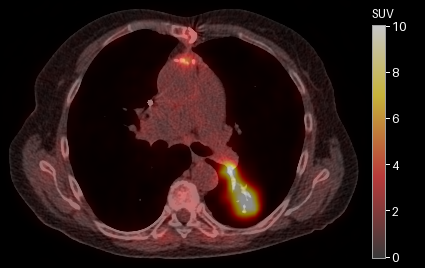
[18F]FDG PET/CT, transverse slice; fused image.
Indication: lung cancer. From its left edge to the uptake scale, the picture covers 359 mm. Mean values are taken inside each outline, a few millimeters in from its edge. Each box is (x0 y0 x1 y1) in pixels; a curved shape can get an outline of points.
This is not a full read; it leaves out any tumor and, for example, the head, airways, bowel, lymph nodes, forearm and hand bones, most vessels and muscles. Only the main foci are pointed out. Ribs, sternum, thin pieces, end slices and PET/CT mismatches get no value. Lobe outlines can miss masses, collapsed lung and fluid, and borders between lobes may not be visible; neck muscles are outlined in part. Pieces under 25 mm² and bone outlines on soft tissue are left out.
Chest.
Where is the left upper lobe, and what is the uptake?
At (195 38 303 160); SUVmean 0.3.
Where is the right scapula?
At (40 161 79 208).
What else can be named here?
Right deep back muscles: (153 231 180 246); SUVmean 1.9
Left ribs: (256 41 271 53) and (290 72 304 93) and (304 114 311 131) and (296 152 306 176) and outline 287,200 288,200 288,203 284,206 283,211 278,215 277,219 268,228 265,228 264,230 261,231 256,231 255,233 244,233 242,234 241,232 234,232 233,233 234,234 218,234 198,214 199,207 202,204 204,206 204,209 207,214 212,219 222,226 229,227 230,229 232,229 232,230 228,230 227,231 228,234 232,234 233,232 238,231 239,229 247,229 248,227 252,227 255,226 256,224 260,223 265,218 268,217 272,212 274,212 284,201
Left deep back muscles: (188 231 217 245)
Left scapula: (285 169 328 214)
Aorta: (159 63 194 100) and (192 163 218 191); SUVmean 1.6
Pulmonary artery: outline 202,70 211,72 221,86 221,142 237,157 232,165 222,162 218,150 202,139 197,125 174,137 150,136 145,129 148,123 169,117 193,96; SUVmean 1.5
Vertebrae (parts of two levels): (168 181 198 210) and (187 211 215 236) and (168 214 180 225) and (153 227 166 237) and (176 229 191 236)
Right upper lobe: (68 30 177 182); SUVmean 0.3
Right ribs: (104 24 132 45) and (67 78 80 105) and (61 138 67 159) and (68 177 83 200) and outline 165,206 170,211 168,217 144,239 110,236 96,223 116,231 140,231 156,221
Left lower lobe: (239 150 300 222) and outline 216,186 216,187 214,189 214,194 213,195 213,199 216,202 216,205 223,212 224,215 228,219 232,219 231,220 233,222 235,221 235,222 239,226 246,226 233,226 232,225 228,225 227,223 221,222 220,220 216,219 215,215 213,214 213,212 211,210 210,210 210,207 208,206 207,201 205,200 205,197 207,196 208,192 211,192 213,190 213,189 215,188; SUVmean 0.3
Right lower lobe: (79 144 191 230); SUVmean 0.4
An area of increased uptake lies in the left lung field, in or next to the left lower lobe, covering (217 159 261 220); peak above SUV 10, the top of the scale. Focal uptake in the chest, near the midline, next to the aorta, at (178 54 195 65): peak SUV 5.2 in this picture.